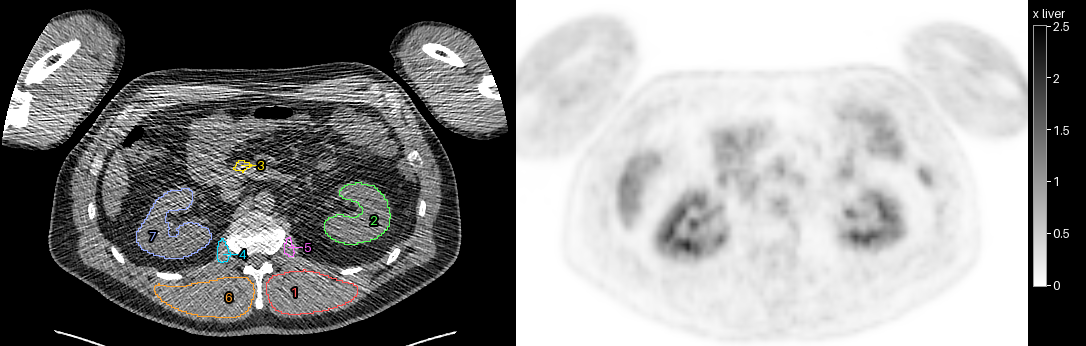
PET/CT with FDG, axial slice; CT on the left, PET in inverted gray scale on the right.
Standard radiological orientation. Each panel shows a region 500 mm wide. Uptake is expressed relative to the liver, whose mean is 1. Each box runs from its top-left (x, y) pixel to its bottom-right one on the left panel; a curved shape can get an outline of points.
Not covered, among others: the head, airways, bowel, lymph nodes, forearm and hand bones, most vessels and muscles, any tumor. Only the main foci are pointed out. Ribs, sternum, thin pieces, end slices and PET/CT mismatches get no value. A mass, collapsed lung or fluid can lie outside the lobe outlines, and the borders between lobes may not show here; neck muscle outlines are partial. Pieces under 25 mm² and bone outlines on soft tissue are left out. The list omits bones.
Abdomen.
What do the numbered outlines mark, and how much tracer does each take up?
1: left deep back muscles, mean uptake 0.2 times the liver's
2: left kidney, mean uptake 1.0 times the liver's
3: pancreas
4: right psoas
5: left psoas
6: right deep back muscles, mean uptake 0.2 times the liver's
7: right kidney, mean uptake 1.2 times the liver's
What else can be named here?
Liver: (101, 150) to (129, 221); here 1.0 times the whole liver's mean
Aorta: (255, 191) to (274, 210); mean uptake 0.7 times the liver's
Inferior vena cava: (221, 190) to (238, 202)